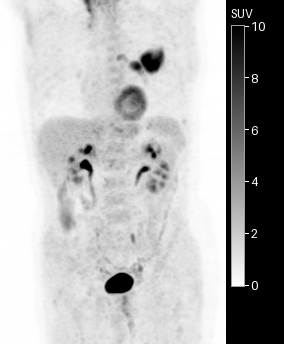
FDG PET of the trunk, maximum intensity projection, seen from 25° left of the front (left anterior oblique), from the shoulders to the upper thighs; darker means more uptake.
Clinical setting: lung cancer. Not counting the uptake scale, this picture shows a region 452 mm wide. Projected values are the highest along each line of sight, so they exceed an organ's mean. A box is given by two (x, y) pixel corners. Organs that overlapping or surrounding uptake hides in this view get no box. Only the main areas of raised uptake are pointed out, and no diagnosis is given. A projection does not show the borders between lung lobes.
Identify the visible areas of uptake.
The heart is at (80, 76)-(148, 123), SUV up to 8.6 here. Liver (34, 115)-(124, 192): around SUV 2.3 as projected. The spleen is at (138, 115)-(186, 153), around SUV 2.1 as projected. Left kidney (134, 134)-(174, 198): peak above the display maximum of SUV 10. Right kidney (59, 136)-(98, 191): peak above the display maximum of SUV 10. The bladder is at (102, 269)-(136, 300), peak above the display maximum of SUV 10.
Increased uptake in the chest, left of the midline covers (116, 46)-(166, 75) (peak above the display maximum of SUV 10). Increased uptake in the lower neck covers (81, 0)-(117, 29) (SUV up to 7.9 here). There is a focus of increased uptake in the lower neck, left of the midline (SUV up to 3.6 here), at (115, 0)-(121, 2).
Further increased uptake at (61, 212)-(72, 228), (121, 295)-(127, 305), (129, 233)-(136, 242) and (137, 265)-(143, 272) (highest among them: SUV up to 5.8 here) lies outside the named organs, though on this projection it may overlap them.